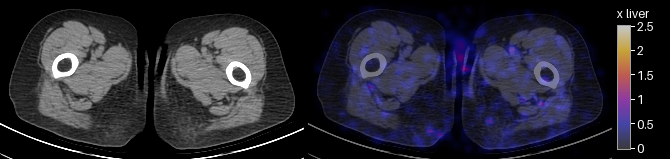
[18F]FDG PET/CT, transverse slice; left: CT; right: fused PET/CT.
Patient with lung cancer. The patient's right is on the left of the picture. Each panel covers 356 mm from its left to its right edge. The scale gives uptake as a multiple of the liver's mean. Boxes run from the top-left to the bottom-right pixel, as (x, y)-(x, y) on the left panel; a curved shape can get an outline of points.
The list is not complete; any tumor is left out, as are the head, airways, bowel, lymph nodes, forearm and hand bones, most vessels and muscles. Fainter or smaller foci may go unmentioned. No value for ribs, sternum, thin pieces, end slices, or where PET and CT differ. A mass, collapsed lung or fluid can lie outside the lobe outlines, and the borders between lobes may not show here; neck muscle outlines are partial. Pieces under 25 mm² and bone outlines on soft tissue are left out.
Upper thighs.
Left gluteus maximus, (213, 94)-(261, 128), mean uptake 0.2 times the liver's. Right gluteus maximus (39, 83)-(89, 126): mean uptake 0.2 times the liver's. Left femur (226, 61)-(250, 87): mean uptake 0.2 times the liver's. Right femur (52, 53)-(77, 77): mean uptake 0.1 times the liver's.